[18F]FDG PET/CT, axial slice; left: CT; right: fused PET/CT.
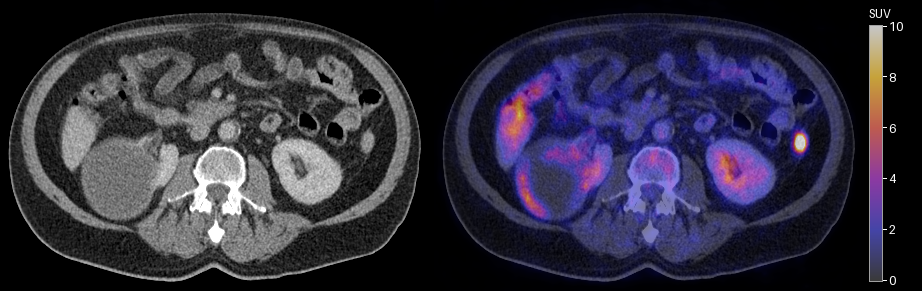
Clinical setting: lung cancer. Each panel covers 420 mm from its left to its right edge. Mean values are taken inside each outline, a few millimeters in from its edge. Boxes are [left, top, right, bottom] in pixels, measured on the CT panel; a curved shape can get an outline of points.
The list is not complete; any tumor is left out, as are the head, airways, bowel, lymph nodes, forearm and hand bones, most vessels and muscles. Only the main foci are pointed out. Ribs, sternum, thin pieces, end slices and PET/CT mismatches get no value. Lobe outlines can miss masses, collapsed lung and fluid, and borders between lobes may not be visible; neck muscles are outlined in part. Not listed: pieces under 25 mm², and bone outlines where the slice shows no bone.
Abdomen.
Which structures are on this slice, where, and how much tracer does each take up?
Left kidney [272, 139, 341, 203]: mean SUV 3.2, above the liver. Right kidney, [81, 138, 177, 198], mean SUV 2.9, similar to the liver. Liver, [61, 110, 96, 169] and [92, 199, 127, 217], mean SUV 2.7 outside the focus. The pancreas is at [188, 102, 204, 112]. The aorta is at [218, 121, 236, 140], mean SUV 2.3, similar to the liver. The IVC is at [191, 124, 208, 140], mean SUV 1.5, below the liver. The left paraspinal muscles are at [225, 213, 288, 260], mean SUV 1.0. Right paraspinal muscles [145, 210, 207, 255]: mean SUV 1.0. Left psoas muscle, [248, 156, 271, 203], mean SUV 0.8. Right psoas muscle [166, 156, 191, 195]: mean SUV 0.9. Vertebrae (parts of two levels) outline 212,147 230,148 241,156 244,180 237,190 265,210 255,209 242,198 241,212 235,212 228,198 231,187 221,181 205,185 205,197 197,209 191,210 193,193 175,198 198,186 195,167 198,159 and [200, 199, 210, 210] and [223, 202, 233, 212] and [209, 222, 222, 241]: mean SUV 2.5 outside the focus.
On PET there is increased uptake at [283, 152, 320, 189], in or next to the left kidney (SUV up to 6.8 here). On PET there is increased uptake at [85, 174, 109, 215], [138, 148, 145, 159] and [148, 161, 166, 189], in or next to the right kidney (highest among them: SUV up to 7.4 here).
An area of increased uptake lies at the edge of the liver, covering [68, 85, 107, 147]; SUV up to 8.6 here. Focal uptake in the spine, at [216, 152, 222, 162]: SUV up to 5.0 here.
Further areas of uptake in the abdomen or pelvis: [359, 132, 373, 152]; peak above the display maximum of SUV 10.